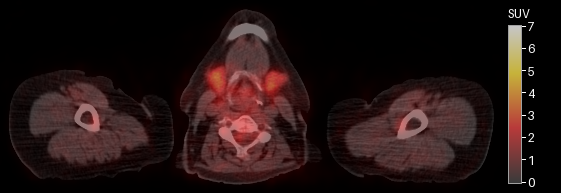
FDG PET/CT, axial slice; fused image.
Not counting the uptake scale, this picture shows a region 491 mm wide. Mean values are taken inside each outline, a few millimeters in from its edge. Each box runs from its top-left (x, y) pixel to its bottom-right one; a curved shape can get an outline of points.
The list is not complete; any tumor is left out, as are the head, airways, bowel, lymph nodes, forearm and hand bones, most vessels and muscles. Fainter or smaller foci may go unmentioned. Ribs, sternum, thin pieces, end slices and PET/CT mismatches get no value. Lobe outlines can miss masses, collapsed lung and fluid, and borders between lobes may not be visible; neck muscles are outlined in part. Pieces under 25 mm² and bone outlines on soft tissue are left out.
Level of the middle cervical spine.
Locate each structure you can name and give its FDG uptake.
[{"structure": "left humerus", "location": "(397, 110) to (427, 138)", "uptake": "SUVmean about 0.8"}, {"structure": "right humerus", "location": "(74, 104) to (99, 131)", "uptake": "SUVmean about 0.9"}, {"structure": "cervical vertebra", "location": "outline (243, 115) (257, 124) (257, 131) (230, 129) (236, 144) (248, 146) (260, 133) (269, 135) (266, 142) (256, 142) (246, 149) (246, 159) (236, 155) (235, 144) (220, 134) (221, 127) (228, 129) (232, 125) (229, 120) (225, 123) (220, 121) (224, 118) (234, 121)", "uptake": "SUVmean about 2.1"}]
There is a focus of increased uptake at the level of the middle of the neck, right of the midline, in front of the spine (peak SUV 3.4 in this picture), at (210, 71) to (222, 88). A focus of increased uptake lies at the level of the middle of the neck, left of the midline, in front of the spine, at (267, 78) to (275, 89); peak SUV 3.2 in this picture.